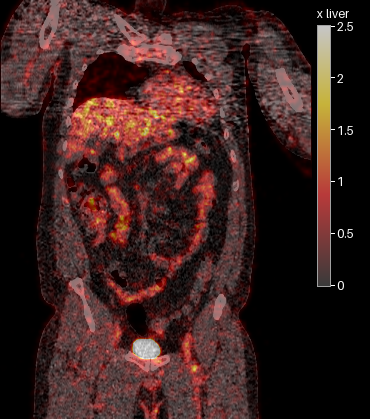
FDG PET/CT, coronal slice; fused image.
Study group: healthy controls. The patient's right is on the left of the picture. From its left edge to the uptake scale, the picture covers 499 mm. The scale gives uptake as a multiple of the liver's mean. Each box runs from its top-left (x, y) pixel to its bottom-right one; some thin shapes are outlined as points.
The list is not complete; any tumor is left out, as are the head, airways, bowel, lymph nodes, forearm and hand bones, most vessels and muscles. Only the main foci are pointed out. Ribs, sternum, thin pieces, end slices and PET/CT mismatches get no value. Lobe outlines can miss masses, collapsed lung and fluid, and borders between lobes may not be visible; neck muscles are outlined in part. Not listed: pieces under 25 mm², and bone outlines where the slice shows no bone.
The plane lies in the front part of the trunk.
Structures:
- Urinary bladder: (135, 341) to (155, 356); peak over 2.5 x liver, where the scale ends
- Gallbladder: (84, 138) to (106, 157); mean uptake 0.5 times the liver's
- Liver: (65, 100) to (171, 163); here 1.0 times the whole liver's mean
- Right middle lobe: (73, 76) to (139, 110); mean uptake 0.3 times the liver's
- Left upper lobe: (183, 63) to (204, 81)
- Right upper lobe: (84, 54) to (145, 81); mean uptake 0.2 times the liver's
- Stomach: (151, 129) to (179, 146) and (116, 147) to (140, 157); mean uptake 0.6 times the liver's
- Myocardium: (191, 92) to (210, 112)
- Right atrium: (139, 82) to (150, 96)
- Right ventricle: (148, 75) to (199, 118); mean uptake 0.8 times the liver's
- Left external iliac or femoral artery: (185, 333) to (190, 343)
- Right external iliac artery: (115, 319) to (119, 329)
- Left external iliac or femoral vein: (182, 340) to (191, 364)
- Right external iliac or femoral vein: (115, 327) to (121, 343)
- Right gluteus medius: (57, 299) to (74, 340); mean uptake 0.2 times the liver's
- Right gluteus minimus: (74, 294) to (84, 332); mean uptake 0.3 times the liver's
- Left iliopsoas: (192, 299) to (215, 367); mean uptake 0.2 times the liver's
- Right iliopsoas: (82, 289) to (114, 380); mean uptake 0.3 times the liver's
- Left ilium: (214, 293) to (225, 318); mean uptake 0.3 times the liver's
- Left pubic bone: (151, 355) to (168, 371); mean uptake 0.9 times the liver's
- Right ilium: outline (76, 277) (81, 278) (84, 299) (93, 319) (93, 332) (89, 329) (85, 318) (82, 299) (68, 283); mean uptake 0.4 times the liver's
- Right pubic bone: (124, 352) to (148, 371); mean uptake 0.7 times the liver's
- Left clavicle: (159, 34) to (171, 43)
- Right clavicle: (115, 15) to (143, 44); mean uptake 0.4 times the liver's
- Left humerus: (275, 67) to (302, 112); mean uptake 0.3 times the liver's
- Right humerus: (40, 0) to (59, 49); mean uptake 0.3 times the liver's
- Sternum: (130, 42) to (168, 63)
- Right ribs: (117, 45) to (126, 56) and (96, 50) to (102, 53) and (82, 64) to (85, 69) and (73, 81) to (76, 87) and (68, 98) to (72, 104) and (66, 117) to (69, 125) and (63, 141) to (65, 150) and (58, 168) to (62, 178) and (62, 196) to (68, 206)
- Left ribs: (175, 53) to (180, 61) and (192, 59) to (196, 63) and (204, 75) to (209, 78) and (214, 89) to (217, 97) and (220, 108) to (223, 116) and (224, 129) to (228, 138) and (230, 151) to (234, 160) and (232, 180) to (237, 185)